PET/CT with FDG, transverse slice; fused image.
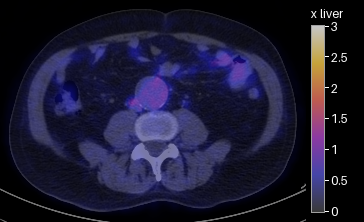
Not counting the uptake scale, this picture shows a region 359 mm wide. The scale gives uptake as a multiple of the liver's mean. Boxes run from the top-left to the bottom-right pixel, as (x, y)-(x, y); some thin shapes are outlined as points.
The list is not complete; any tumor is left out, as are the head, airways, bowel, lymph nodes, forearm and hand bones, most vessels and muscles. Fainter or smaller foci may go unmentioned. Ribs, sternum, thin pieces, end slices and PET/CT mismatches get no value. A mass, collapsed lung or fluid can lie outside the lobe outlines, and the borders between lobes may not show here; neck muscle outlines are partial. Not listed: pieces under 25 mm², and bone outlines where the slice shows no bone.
Abdominal level.
The aorta is at (138, 77)-(167, 108), mean uptake 0.8 times the liver's. The inferior vena cava is at (130, 100)-(140, 111). The left deep back muscles are at (164, 155)-(210, 189), mean uptake 0.3 times the liver's. The right deep back muscles are at (100, 159)-(150, 192), mean uptake 0.3 times the liver's. Left psoas, (176, 110)-(205, 144), mean uptake 0.3 times the liver's. Right psoas, (106, 111)-(134, 147), mean uptake 0.3 times the liver's. Vertebrae (parts of two levels): (135, 112)-(175, 140) and (131, 143)-(143, 159) and (169, 144)-(178, 156) and outline (141, 149) (153, 158) (157, 158) (167, 149) (173, 151) (174, 157) (168, 156) (160, 163) (158, 180) (149, 161) (143, 157) (137, 157).